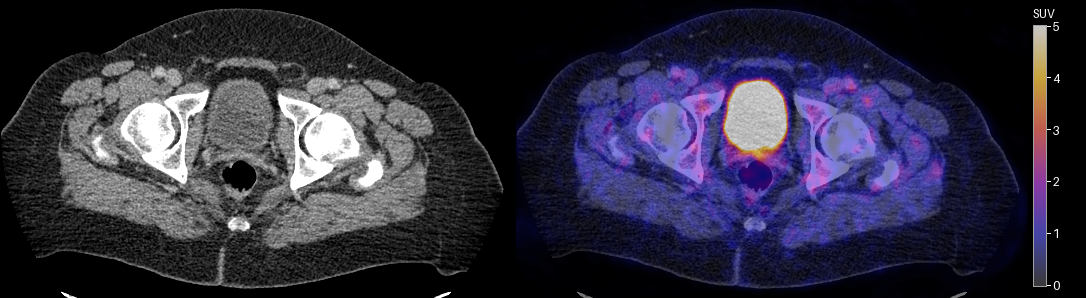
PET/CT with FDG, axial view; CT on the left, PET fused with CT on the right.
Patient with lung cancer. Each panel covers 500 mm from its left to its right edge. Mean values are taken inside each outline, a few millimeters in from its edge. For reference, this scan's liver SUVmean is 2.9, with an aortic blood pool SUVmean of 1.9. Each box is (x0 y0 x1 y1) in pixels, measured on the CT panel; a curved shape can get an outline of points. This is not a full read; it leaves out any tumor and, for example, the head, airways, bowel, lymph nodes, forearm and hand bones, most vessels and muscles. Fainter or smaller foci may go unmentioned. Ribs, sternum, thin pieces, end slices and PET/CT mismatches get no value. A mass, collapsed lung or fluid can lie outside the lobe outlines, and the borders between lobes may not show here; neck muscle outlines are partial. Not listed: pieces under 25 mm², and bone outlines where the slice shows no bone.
Pelvic level.
Outlined structures:
Urinary bladder: (207 79 271 149); peak above SUV 5, the top of the scale
Left femoral artery: (328 79 339 88)
Right femoral artery: (154 66 163 76)
Left femoral vein: (308 77 327 94); SUVmean 1.5, below the liver
Right femoral vein: (164 69 180 85)
Left gluteus maximus: (266 177 419 245); SUVmean 0.8
Right gluteus maximus: (64 159 205 238); SUVmean 0.7
Right gluteus medius: (67 123 99 158); SUVmean 1.1
Left iliopsoas: (328 85 373 125); SUVmean 1.2
Right iliopsoas: (120 71 157 94); SUVmean 1.0
Left hip bone around the acetabulum: outline 278,93 320,108 317,117 304,124 300,135 316,156 332,165 329,172 297,189 290,186 296,164 295,124 279,106; SUVmean 1.5
Right hip bone around the acetabulum: outline 204,90 208,90 205,104 188,118 183,147 186,180 181,183 147,163 143,156 147,151 163,147 172,134 178,132 178,118 164,106 164,101 170,96 191,95; SUVmean 1.5
Coccyx or lowest sacrum: (229 217 248 230)
Left femur: (305 113 361 163) and (357 159 382 186); SUVmean 0.8
Right femur: (119 102 174 153) and (93 135 109 159); SUVmean 0.8